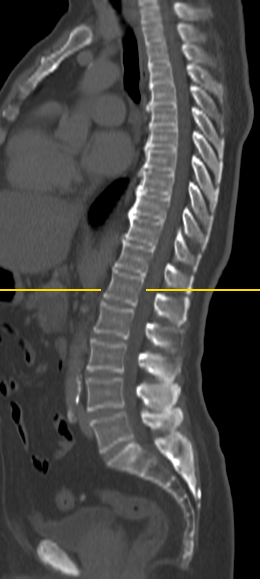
Sagittal CT along the spine; the yellow line, broken over the vertebra, marks the level of the next picture.
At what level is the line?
The line crosses the L1 vertebral body.
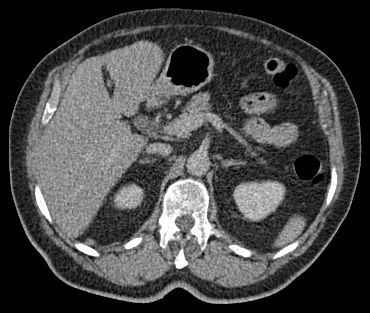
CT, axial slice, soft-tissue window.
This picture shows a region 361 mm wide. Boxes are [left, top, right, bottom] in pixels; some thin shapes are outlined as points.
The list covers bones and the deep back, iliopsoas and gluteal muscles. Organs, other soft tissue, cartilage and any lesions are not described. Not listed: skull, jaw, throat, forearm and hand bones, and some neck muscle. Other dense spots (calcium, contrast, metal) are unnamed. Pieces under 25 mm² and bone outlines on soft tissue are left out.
| Structure | Location |
|---|---|
| part of T12 | [175, 249, 186, 268] and [170, 236, 178, 240] |
| L1 vertebra | [159, 179, 218, 249] |
| left 10th rib | [327, 170, 335, 205] |
| left 11th rib | [273, 244, 295, 259] |
| left 12th rib | [229, 246, 249, 255] |
| right 9th rib | [42, 103, 54, 123] |
| right 10th rib | [36, 189, 51, 222] |
| right 11th rib | [76, 244, 98, 255] |
| right 12th rib | [126, 238, 141, 248] |
| left deep back muscles | [190, 243, 257, 283] |
| right deep back muscles | [102, 241, 172, 280] |
| right psoas | [153, 212, 157, 218] |